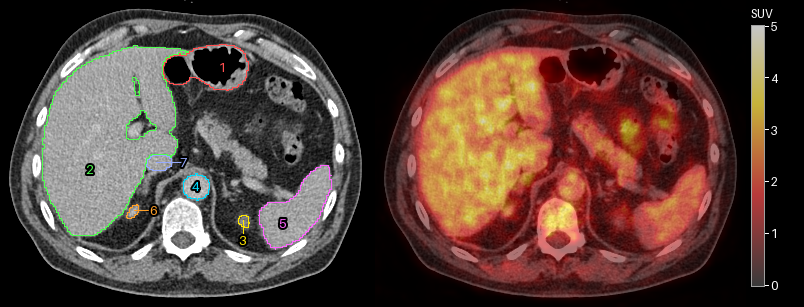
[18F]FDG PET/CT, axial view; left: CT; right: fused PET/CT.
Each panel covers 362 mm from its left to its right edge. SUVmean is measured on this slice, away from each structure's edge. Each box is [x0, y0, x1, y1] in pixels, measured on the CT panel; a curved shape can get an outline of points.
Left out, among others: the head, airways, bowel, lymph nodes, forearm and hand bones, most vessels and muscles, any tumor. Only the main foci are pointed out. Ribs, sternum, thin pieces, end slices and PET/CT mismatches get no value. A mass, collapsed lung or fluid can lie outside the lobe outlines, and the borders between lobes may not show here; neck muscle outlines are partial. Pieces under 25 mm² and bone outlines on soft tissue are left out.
Abdomen.
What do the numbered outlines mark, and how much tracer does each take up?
1: stomach, SUVmean 0.7; within 1 cm of its outline or inside it: peak SUV 4.4 in this picture
2: liver, SUVmean 2.9
3: left kidney
4: aorta, SUVmean 2.3
5: spleen, SUVmean 2.1
6: right kidney
7: inferior vena cava, SUVmean 2.5
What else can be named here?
Left adrenal gland: [223, 181, 231, 197]
Right adrenal gland: [138, 171, 155, 194]
Pancreas: outline 204,111 214,113 218,121 228,125 231,138 265,164 265,178 244,174 229,152 215,149 212,139 198,126; SUVmean 2.2
Portal and splenic vein: [127, 122, 142, 138] and [243, 176, 262, 189] and [276, 190, 291, 197]
Left deep back muscles: [189, 255, 251, 280]; SUVmean 1.0
Right deep back muscles: [112, 258, 178, 278]; SUVmean 1.2
Vertebra: [162, 198, 204, 260]; SUVmean 2.9
Right ribs: [61, 53, 81, 75] and [38, 107, 46, 124] and [33, 155, 38, 175] and [41, 201, 54, 227] and [132, 245, 151, 258] and [76, 247, 101, 260]
Left ribs: [296, 58, 314, 78] and [329, 99, 337, 115] and [336, 144, 343, 160] and [324, 190, 335, 218] and [205, 234, 209, 243] and [283, 239, 306, 255] and [227, 252, 251, 261]